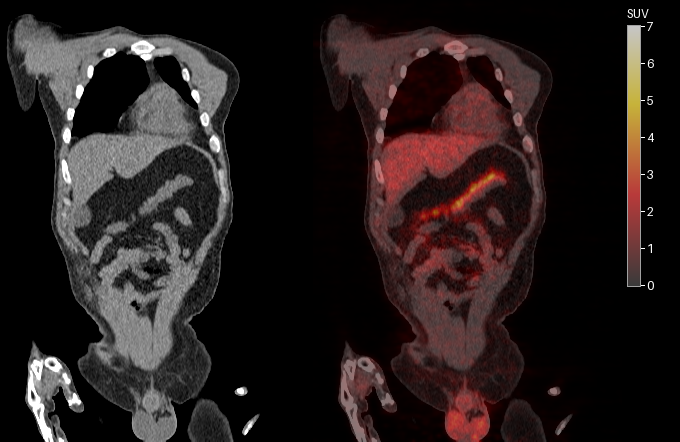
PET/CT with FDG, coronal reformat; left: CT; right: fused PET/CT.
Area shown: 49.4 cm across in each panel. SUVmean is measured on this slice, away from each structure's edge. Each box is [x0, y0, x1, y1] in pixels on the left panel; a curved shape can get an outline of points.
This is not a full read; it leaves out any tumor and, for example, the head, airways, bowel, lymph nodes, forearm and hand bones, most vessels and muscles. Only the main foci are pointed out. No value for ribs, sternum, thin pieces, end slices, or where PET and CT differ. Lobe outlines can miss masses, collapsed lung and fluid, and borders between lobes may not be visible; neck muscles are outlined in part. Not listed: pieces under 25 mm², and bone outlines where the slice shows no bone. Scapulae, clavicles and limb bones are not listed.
The plane lies in the front part of the trunk.
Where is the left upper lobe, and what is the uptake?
Outline 158,58 174,58 177,62 180,78 185,82 195,103 195,108 159,74 154,63; SUVmean about 0.3, well below the liver.
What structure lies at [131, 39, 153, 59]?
Sternum.
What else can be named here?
Gallbladder: [73, 202, 90, 226]; SUVmean about 0.5, well below the liver
Left ribs: [183, 69, 188, 80] and [192, 90, 198, 102] and [201, 112, 207, 124] and [209, 137, 218, 151]
Liver: outline 90,135 111,135 112,137 140,137 144,135 145,137 165,137 166,139 180,141 156,154 144,168 136,171 132,177 122,177 112,166 109,170 113,174 111,179 101,184 83,203 79,203 74,208 72,214 73,227 71,229 70,214 73,199 72,180 68,169 68,154 70,153 70,148 76,142; SUVmean about 1.8
Right ribs: [103, 49, 113, 57] and [87, 66, 92, 78] and [76, 86, 83, 98] and [68, 109, 73, 119] and [64, 129, 69, 141] and [62, 159, 69, 181]
Right middle lobe: [71, 90, 136, 136]; SUVmean about 0.4, well below the liver
Right ventricle: [139, 84, 188, 132]; SUVmean about 1.1, below the liver
Right upper lobe: [84, 52, 146, 95]; SUVmean about 0.4, well below the liver